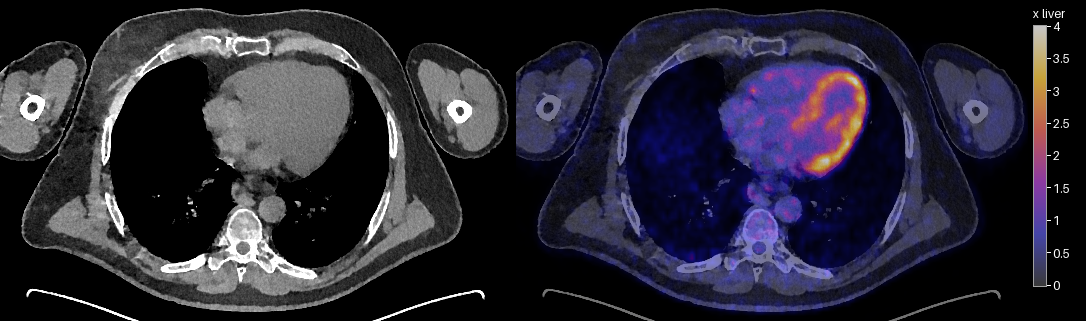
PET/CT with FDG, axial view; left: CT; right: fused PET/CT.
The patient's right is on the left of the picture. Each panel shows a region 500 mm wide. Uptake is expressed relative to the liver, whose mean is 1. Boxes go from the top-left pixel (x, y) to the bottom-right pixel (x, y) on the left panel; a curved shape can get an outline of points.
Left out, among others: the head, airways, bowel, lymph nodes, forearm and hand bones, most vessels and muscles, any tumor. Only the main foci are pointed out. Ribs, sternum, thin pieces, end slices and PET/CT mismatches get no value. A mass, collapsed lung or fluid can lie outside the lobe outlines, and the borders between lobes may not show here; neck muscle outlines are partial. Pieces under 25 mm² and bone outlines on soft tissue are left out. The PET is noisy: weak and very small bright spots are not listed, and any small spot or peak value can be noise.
Chest.
Outlined structures:
- Left lower lobe: (273, 162) to (386, 267); mean uptake 0.3 times the liver's
- Right lower lobe: (113, 146) to (234, 262); mean uptake 0.3 times the liver's
- Right middle lobe: (110, 57) to (206, 179); mean uptake 0.3 times the liver's
- Left upper lobe: (322, 73) to (389, 168); mean uptake 0.2 times the liver's
- Myocardium: outline (317, 69) (333, 69) (344, 78) (350, 94) (350, 109) (344, 129) (328, 156) (314, 168) (297, 173) (284, 161) (296, 163) (305, 160) (331, 133) (341, 109) (338, 81) (330, 76) (315, 79) (303, 90) (290, 116) (271, 130) (268, 139) (264, 136) (263, 126) (292, 87); mean uptake 2.6 times the liver's
- Left atrium: (249, 143) to (280, 165)
- Right atrium: (204, 97) to (262, 151); mean uptake 0.9 times the liver's
- Left ventricle: (269, 77) to (340, 162); mean uptake 1.5 times the liver's
- Right ventricle: (231, 61) to (316, 126); mean uptake 1.0 times the liver's
- Aorta: (259, 196) to (286, 222); mean uptake 0.9 times the liver's
- Left deep back muscles: (246, 266) to (294, 291); mean uptake 0.4 times the liver's
- Right deep back muscles: (191, 264) to (236, 288); mean uptake 0.5 times the liver's
- Left humerus: (448, 99) to (472, 122); mean uptake 0.2 times the liver's
- Right humerus: (20, 94) to (45, 119); mean uptake 0.2 times the liver's
- Sternum: (234, 37) to (269, 55)
- Vertebrae (parts of two levels): (209, 209) to (275, 273) and (238, 268) to (244, 281); mean uptake 0.9 times the liver's
- Right ribs: (140, 49) to (167, 74) and (101, 115) to (111, 163) and (106, 192) to (122, 234) and (213, 237) to (224, 249) and (161, 252) to (210, 271)
- Left ribs: (341, 50) to (359, 69) and (388, 112) to (396, 156) and outline (388, 192) (390, 194) (382, 219) (366, 242) (371, 231) (369, 224) (375, 210) (383, 195) and outline (264, 242) (279, 258) (294, 266) (313, 271) (316, 276) (309, 279) (280, 270) (262, 248)